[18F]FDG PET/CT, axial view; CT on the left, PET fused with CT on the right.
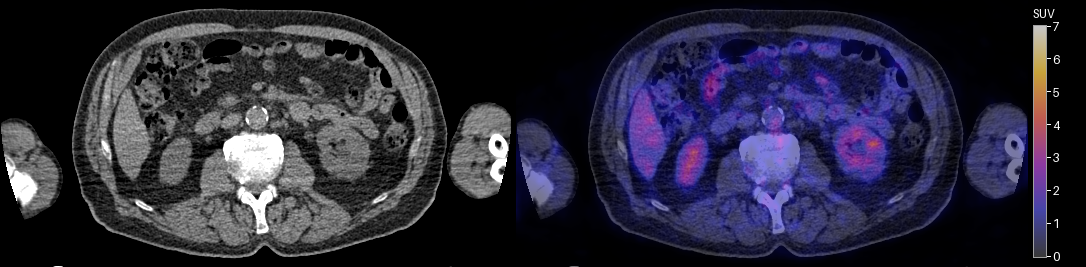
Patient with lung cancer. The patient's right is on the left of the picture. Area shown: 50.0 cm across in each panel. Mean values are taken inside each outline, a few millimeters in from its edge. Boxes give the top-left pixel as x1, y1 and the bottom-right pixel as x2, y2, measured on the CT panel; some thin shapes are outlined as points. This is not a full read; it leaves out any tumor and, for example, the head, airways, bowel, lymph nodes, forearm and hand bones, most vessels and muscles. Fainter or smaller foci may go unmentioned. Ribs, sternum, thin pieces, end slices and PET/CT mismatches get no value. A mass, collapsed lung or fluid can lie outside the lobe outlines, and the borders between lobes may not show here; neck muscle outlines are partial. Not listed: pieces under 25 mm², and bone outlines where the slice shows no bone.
Abdominal level.
On this slice:
- Left kidney: x1=317 y1=127 x2=370 y2=178; SUVmean 2.2
- Right kidney: x1=160 y1=137 x2=191 y2=184; SUVmean 2.7
- Liver: x1=112 y1=88 x2=150 y2=178; SUVmean 2.1
- Pancreas: x1=218 y1=94 x2=236 y2=106
- Aorta: x1=246 y1=105 x2=268 y2=129; SUVmean 1.7
- Inferior vena cava: x1=221 y1=113 x2=240 y2=127
- Left deep back muscles: x1=268 y1=196 x2=344 y2=240; SUVmean 0.7
- Right deep back muscles: x1=169 y1=202 x2=253 y2=241; SUVmean 0.8
- Left psoas: x1=284 y1=142 x2=311 y2=186; SUVmean 0.9
- Right psoas: x1=200 y1=151 x2=227 y2=192; SUVmean 0.7
- Right humerus: x1=18 y1=186 x2=33 y2=203
- Vertebrae (parts of two levels): x1=224 y1=134 x2=282 y2=178 and x1=268 y1=185 x2=276 y2=196 and x1=237 y1=187 x2=243 y2=196 and x1=241 y1=190 x2=271 y2=232; SUVmean 1.5
- Right ribs: x1=101 y1=140 x2=110 y2=158 and x1=135 y1=201 x2=151 y2=209
- Left rib: x1=374 y1=193 x2=387 y2=203